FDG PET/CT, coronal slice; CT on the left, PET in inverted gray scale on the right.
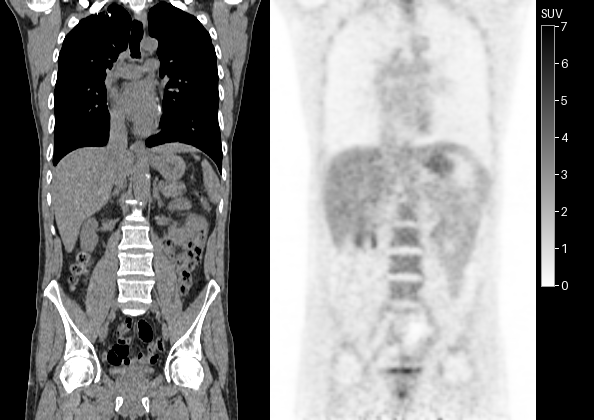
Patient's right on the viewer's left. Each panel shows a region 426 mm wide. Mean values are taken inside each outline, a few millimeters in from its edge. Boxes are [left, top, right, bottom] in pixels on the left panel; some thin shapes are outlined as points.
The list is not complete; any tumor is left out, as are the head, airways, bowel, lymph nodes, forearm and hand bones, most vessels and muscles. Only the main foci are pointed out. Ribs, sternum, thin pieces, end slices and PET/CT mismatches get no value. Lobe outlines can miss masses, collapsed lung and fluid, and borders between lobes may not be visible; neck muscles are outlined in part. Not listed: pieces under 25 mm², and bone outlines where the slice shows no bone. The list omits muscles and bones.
The plane lies in the middle of the trunk.
On this slice:
Left adrenal gland: [153, 182, 161, 207]
Right adrenal gland: [109, 189, 117, 201]
Urinary bladder: [109, 369, 152, 376]; peak SUV 5.5 in this picture
Right kidney: [80, 219, 97, 250]; SUVmean 2.9
Liver: [51, 146, 115, 252] and [151, 142, 192, 153] and [123, 150, 133, 173]; SUVmean 2.5
Left lower lobe: [146, 107, 221, 171]; SUVmean 0.5
Right lower lobe: [53, 75, 108, 164]; SUVmean 0.4
Right middle lobe: outline 88,73 105,73 103,81 98,82 98,89 98,82 96,80 88,78 87,76 83,76 87,75
Left upper lobe: [148, 2, 218, 115]; SUVmean 0.5
Right upper lobe: [57, 6, 130, 76]; SUVmean 0.5
Pancreas: [159, 182, 184, 196]; SUVmean 1.9
Spleen: [201, 159, 218, 201]; SUVmean 1.8
Stomach: [145, 152, 184, 181]; SUVmean 3.1
Myocardium: [134, 114, 159, 136]; SUVmean 1.8
Left atrium: [118, 82, 154, 123]; SUVmean 1.7
Right atrium: [109, 103, 123, 126]; SUVmean 1.3
Left ventricle: [140, 120, 148, 125]
Aorta: [133, 159, 148, 205] and [140, 39, 157, 50]; SUVmean 2.0
Left iliac vein: [162, 322, 167, 340] and [149, 300, 157, 312]
Right iliac vein: [99, 322, 106, 342] and [110, 298, 117, 316]
Inferior vena cava: [106, 124, 126, 190]; SUVmean 1.8
Pulmonary artery: [118, 60, 157, 78]; SUVmean 1.9
On PET there is increased uptake at [121, 369, 141, 372], in or next to the urinary bladder (peak SUV 5.5 in this picture).
There is also increased uptake at [129, 392, 133, 396] (peak SUV 4.6 in this picture), outside the named organs.